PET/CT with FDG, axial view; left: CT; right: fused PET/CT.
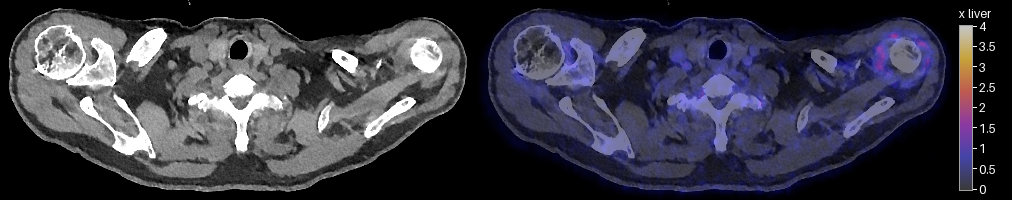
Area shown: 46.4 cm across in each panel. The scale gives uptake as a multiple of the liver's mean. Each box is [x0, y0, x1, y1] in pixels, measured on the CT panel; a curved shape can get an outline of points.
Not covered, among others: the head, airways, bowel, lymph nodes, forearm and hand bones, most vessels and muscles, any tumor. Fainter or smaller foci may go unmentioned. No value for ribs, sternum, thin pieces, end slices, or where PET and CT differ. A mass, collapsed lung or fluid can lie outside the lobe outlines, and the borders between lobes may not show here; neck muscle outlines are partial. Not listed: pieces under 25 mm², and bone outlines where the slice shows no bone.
The slice passes through the thoracic inlet.
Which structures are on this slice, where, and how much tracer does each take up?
Structures:
Left lobe of the thyroid: [254, 41, 268, 63]
Right lobe of the thyroid: [209, 38, 230, 65]; about 0.4 x liver
Left paraspinal muscles: [250, 111, 278, 146]; about 0.3 x liver
Right paraspinal muscles: [205, 113, 235, 149]; about 0.3 x liver
Left clavicle: [330, 47, 356, 71]; about 0.1 x liver
Right clavicle: [131, 27, 168, 65]; about 0.3 x liver
Left humerus: [409, 32, 445, 75]; about 0.2 x liver
Right humerus: [34, 24, 85, 80]; about 0.1 x liver
Left scapula: outline 404,98 411,98 414,102 408,109 384,122 371,137 363,137 364,130 375,119 and [370, 53, 389, 77] and [323, 119, 328, 129]; about 0.4 x liver
Right scapula: outline 95,37 110,44 116,77 108,88 94,92 94,108 115,129 129,132 132,131 132,121 125,112 130,113 147,135 153,158 144,152 129,155 118,151 115,148 117,139 109,127 80,106 89,89 66,83 83,64 97,62 98,52 92,45; about 0.5 x liver
Vertebrae (parts of two levels): [226, 75, 253, 92] and outline 252,89 257,95 276,98 280,108 263,106 255,109 246,123 248,145 245,151 237,151 237,124 231,116 220,109 201,108 200,103 222,98 224,90 228,90 236,95 231,98 231,105 242,112 251,103 251,96 246,93; about 0.5 x liver
Right rib: [188, 94, 206, 103]